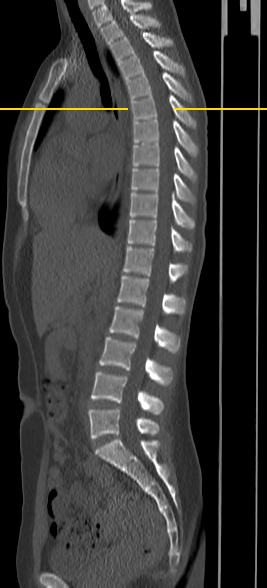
Sagittal CT along the spine; the yellow line, broken over the vertebra, marks the level of the next picture.
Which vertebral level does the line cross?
The slice is at T6.
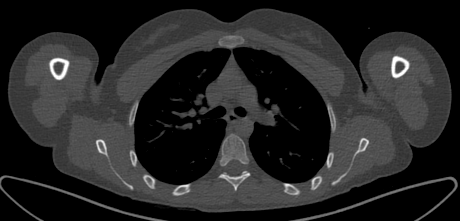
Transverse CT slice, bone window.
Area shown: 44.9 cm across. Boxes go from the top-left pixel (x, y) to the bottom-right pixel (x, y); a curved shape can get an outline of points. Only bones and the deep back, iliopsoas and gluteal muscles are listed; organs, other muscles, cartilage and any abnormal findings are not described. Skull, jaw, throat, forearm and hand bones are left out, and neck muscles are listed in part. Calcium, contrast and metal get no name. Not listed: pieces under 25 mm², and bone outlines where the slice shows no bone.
T6 vertebra at (220, 134) to (248, 166) and (218, 173) to (249, 189). The left 3rd rib is at (327, 105) to (336, 130). The left 4th rib is at (327, 153) to (332, 167). The left 5th rib is at (310, 176) to (320, 189). Left 6th rib: (283, 183) to (299, 195). Right 3rd rib: (129, 102) to (137, 126). Right 4th rib at (130, 151) to (137, 166). The right 5th rib is at (144, 174) to (154, 189). Right 6th rib: (173, 184) to (191, 195). Sternum: (219, 35) to (242, 47). Left humerus at (390, 55) to (409, 78). The right humerus is at (48, 57) to (69, 80). The left scapula is at (332, 138) to (368, 184). Right scapula: (96, 139) to (132, 188). Left deep back muscles: (240, 179) to (271, 198). Right deep back muscles at (200, 181) to (232, 198).